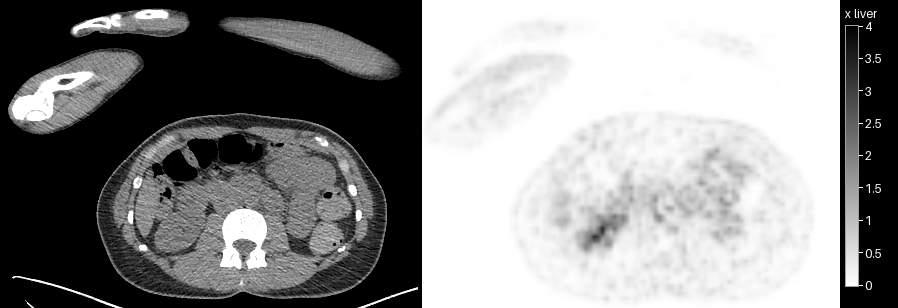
FDG PET/CT, axial slice; CT on the left, PET in inverted gray scale on the right.
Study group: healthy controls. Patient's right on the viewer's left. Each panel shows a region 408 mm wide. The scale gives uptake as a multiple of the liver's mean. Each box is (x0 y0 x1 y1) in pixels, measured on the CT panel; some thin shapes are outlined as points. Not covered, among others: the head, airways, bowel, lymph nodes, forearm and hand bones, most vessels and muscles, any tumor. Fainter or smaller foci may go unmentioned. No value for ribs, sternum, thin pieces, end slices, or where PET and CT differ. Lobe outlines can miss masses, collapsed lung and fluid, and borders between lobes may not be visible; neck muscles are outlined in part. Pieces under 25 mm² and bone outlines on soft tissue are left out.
Abdomen.
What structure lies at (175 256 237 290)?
Right deep back muscles, mean uptake 0.2 times the liver's.
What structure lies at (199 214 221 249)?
Right psoas, mean uptake 0.4 times the liver's.
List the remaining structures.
Right ribs: (133 177 141 187) and (128 211 132 222) and (139 245 146 249)
Left ribs: (349 185 355 195) and (356 211 360 219)
Vertebrae (parts of two levels): (221 209 266 265) and (252 246 266 265) and (228 254 240 267) and (247 256 257 267); mean uptake 0.6 times the liver's
Right kidney: (154 213 198 250); mean uptake 1.8 times the liver's
Liver: (134 176 159 237)
Left deep back muscles: (250 257 311 289); mean uptake 0.2 times the liver's
Stomach: (269 141 302 157); mean uptake 0.7 times the liver's
Left psoas: (267 214 287 247); mean uptake 0.3 times the liver's
Inferior vena cava: (216 196 235 207)
Right humerus: (26 110 45 121)
Aorta: (243 195 258 206)
On PET there is increased uptake at (167 221 193 242), in or next to the right kidney (peak uptake 3.4 times the liver's mean).